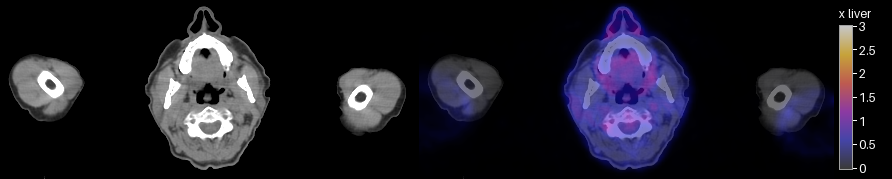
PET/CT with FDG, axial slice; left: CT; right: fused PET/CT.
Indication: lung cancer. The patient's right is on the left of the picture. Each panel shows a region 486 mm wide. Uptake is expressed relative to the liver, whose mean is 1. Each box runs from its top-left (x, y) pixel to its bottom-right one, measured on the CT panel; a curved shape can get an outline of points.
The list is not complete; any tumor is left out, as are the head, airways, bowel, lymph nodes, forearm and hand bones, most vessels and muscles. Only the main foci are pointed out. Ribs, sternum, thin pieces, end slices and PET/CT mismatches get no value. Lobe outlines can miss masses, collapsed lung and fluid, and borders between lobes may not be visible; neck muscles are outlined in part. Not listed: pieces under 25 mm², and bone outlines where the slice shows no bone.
Level of the upper cervical spine.
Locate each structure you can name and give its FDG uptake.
On this slice:
Left humerus: (348, 85) to (371, 109); mean uptake 0.0 times the liver's
Right humerus: (38, 71) to (63, 97); mean uptake 0.1 times the liver's
Cervical vertebra: (185, 107) to (232, 138); mean uptake 0.9 times the liver's